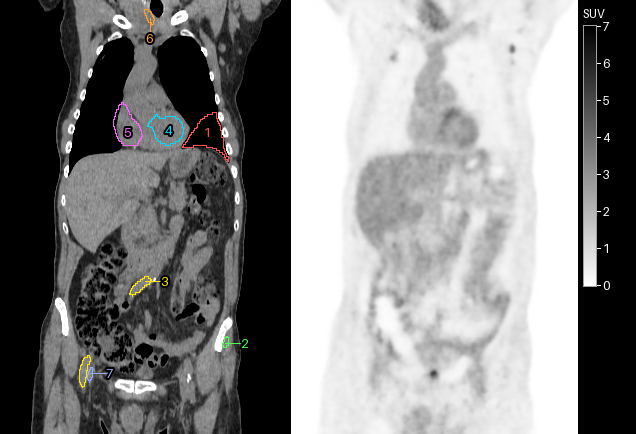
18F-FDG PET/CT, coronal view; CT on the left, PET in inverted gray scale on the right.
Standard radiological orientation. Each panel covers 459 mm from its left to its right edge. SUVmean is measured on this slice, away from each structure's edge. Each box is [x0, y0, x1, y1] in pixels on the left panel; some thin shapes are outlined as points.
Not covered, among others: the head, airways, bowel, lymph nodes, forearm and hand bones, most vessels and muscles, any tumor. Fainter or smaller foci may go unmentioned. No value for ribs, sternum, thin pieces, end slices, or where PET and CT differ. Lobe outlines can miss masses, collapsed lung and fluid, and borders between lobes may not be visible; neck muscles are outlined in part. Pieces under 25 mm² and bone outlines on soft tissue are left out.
The plane lies in the middle of the trunk.
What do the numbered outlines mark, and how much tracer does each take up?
1: left lower lobe, SUVmean 0.4
2: left gluteus minimus
3: right iliac or femoral artery, SUVmean 1.8
4: left ventricle, SUVmean 2.6
5: right atrium, SUVmean 1.9
6: right thyroid lobe
7: right external iliac or femoral vein
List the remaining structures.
Urinary bladder: [136, 371, 151, 379]; peak SUV 5.4 in this picture
Liver: [66, 151, 173, 252]; SUVmean 2.5
Right lower lobe: [69, 137, 120, 169]; SUVmean 0.5
Right middle lobe: [74, 90, 121, 138]; SUVmean 0.4
Left upper lobe: [158, 37, 216, 131]; SUVmean 0.4
Right upper lobe: [87, 39, 132, 94]; SUVmean 0.4
Pancreas: [135, 206, 156, 247] and [169, 188, 186, 210]; SUVmean 1.7
Stomach: [169, 148, 199, 176]; SUVmean 1.9
Left thyroid lobe: [154, 2, 168, 29]
Myocardium: outline 161,109 173,109 179,112 189,125 189,134 179,147 161,150 160,148 152,147 149,141 146,127 151,128 154,138 165,146 175,144 183,136 184,127 182,121 175,115 160,117 158,111; SUVmean 2.4
Right ventricle: [138, 127, 150, 147]
Aorta: [123, 54, 156, 118] and [149, 257, 164, 277]; SUVmean 2.2
Left external iliac or femoral artery: [183, 358, 193, 400]; SUVmean 2.2
Left external iliac or femoral vein: [178, 369, 187, 398]; SUVmean 1.8
Portal and splenic vein: [135, 192, 148, 203]
Pulmonary artery: [146, 84, 164, 106]; SUVmean 2.1
Right gluteus minimus: [54, 318, 59, 336]
Left iliopsoas: [194, 329, 217, 393]; SUVmean 0.7
Right iliopsoas: [62, 330, 79, 377]; SUVmean 0.6
Left ilium: outline 227,318 229,318 231,324 224,332 220,350 216,350 215,344 219,335 219,330 222,323; SUVmean 1.0
Left pubic bone near the pubic tubercle: [135, 381, 154, 394]; SUVmean 1.2
Right ilium: [55, 299, 67, 335]; SUVmean 1.0
Right pubic bone near the pubic tubercle: [115, 380, 132, 393]; SUVmean 1.0
Left clavicle: [171, 11, 187, 24]; SUVmean 0.6
Right clavicle: [113, 16, 129, 29]; SUVmean 0.3
Right ribs: [108, 33, 120, 41] and [96, 47, 101, 55] and [88, 70, 91, 78] and [80, 90, 84, 101] and [74, 111, 78, 118] and [68, 125, 73, 134] and [65, 142, 70, 152] and [64, 167, 68, 176] and [62, 197, 64, 205] and [63, 223, 67, 233]
Left ribs: [180, 30, 192, 36] and [201, 47, 206, 55] and [209, 72, 212, 80] and [214, 95, 218, 104] and [218, 114, 222, 120] and [222, 128, 227, 136] and [225, 144, 231, 154] and [232, 167, 236, 176] and [235, 193, 238, 203] and [234, 221, 237, 229]
A focus of increased uptake lies in the lower neck or upper chest, near the midline, next to the right thyroid lobe, at [137, 14, 150, 29]; peak SUV 4.3 in this picture. Focal uptake in the lower neck, near the midline, next to the right thyroid lobe, at [135, 2, 146, 13]: peak SUV 4.0 in this picture.